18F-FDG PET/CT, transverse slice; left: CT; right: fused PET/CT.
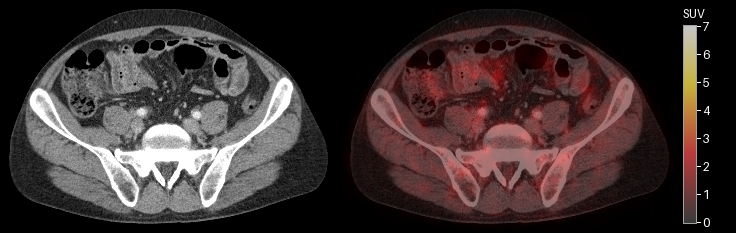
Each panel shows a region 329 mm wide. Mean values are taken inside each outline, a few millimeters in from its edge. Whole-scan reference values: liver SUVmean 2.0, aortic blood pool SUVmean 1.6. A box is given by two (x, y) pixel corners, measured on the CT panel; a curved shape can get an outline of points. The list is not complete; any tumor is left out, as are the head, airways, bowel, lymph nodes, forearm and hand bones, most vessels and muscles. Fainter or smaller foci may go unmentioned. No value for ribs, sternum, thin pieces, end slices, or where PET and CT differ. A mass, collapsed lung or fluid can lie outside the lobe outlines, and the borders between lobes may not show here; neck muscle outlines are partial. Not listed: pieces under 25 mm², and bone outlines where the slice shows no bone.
The slice passes through the pelvis.
| Structure | Location | Uptake |
|---|---|---|
| left iliac artery | (193, 111)-(201, 119) | - |
| right iliac artery | (136, 107)-(145, 116) | - |
| left iliac vein | (183, 118)-(201, 133) | - |
| right iliac vein | (131, 118)-(142, 133) | - |
| left deep back muscles | (171, 178)-(196, 210) | SUVmean 0.7 |
| right deep back muscles | (140, 181)-(164, 210) | SUVmean 0.7 |
| left gluteus maximus | (222, 163)-(278, 203) | SUVmean 0.6 |
| right gluteus maximus | (46, 167)-(116, 208) | SUVmean 0.8 |
| left gluteus medius | outline (294, 101) (298, 104) (299, 126) (290, 146) (247, 170) (231, 174) (236, 155) (254, 138) (270, 129) | SUVmean 0.8 |
| right gluteus medius | outline (28, 117) (41, 121) (57, 137) (95, 158) (105, 172) (105, 179) (86, 176) (37, 153) (26, 133) | SUVmean 0.8 |
| left iliacus | outline (270, 91) (266, 114) (258, 125) (230, 142) (217, 142) (220, 135) (249, 117) | SUVmean 0.9 |
| left psoas | (202, 101)-(227, 133) | SUVmean 0.8 |
| right iliopsoas | (57, 103)-(130, 146) | SUVmean 0.8 |
| left ilium | outline (283, 77) (292, 84) (289, 103) (269, 125) (236, 149) (215, 200) (205, 207) (199, 189) (206, 171) (220, 149) (246, 137) (262, 122) (277, 81) | SUVmean 1.2 |
| right ilium | outline (37, 87) (47, 92) (59, 119) (71, 134) (93, 146) (107, 149) (129, 171) (138, 186) (135, 205) (126, 205) (120, 199) (102, 161) (93, 151) (54, 130) (34, 111) (29, 100) | SUVmean 1.1 |
| sacrum | (114, 144)-(216, 188) | SUVmean 1.1 |
| vertebra | (146, 124)-(189, 139) | - |